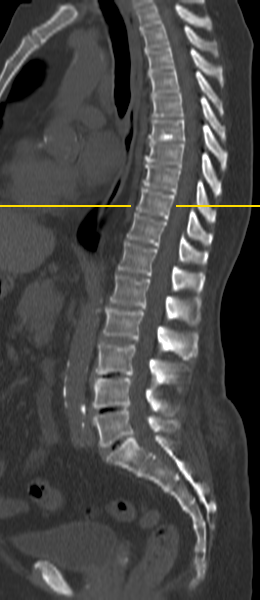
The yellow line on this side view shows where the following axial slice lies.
The slice is at T10.
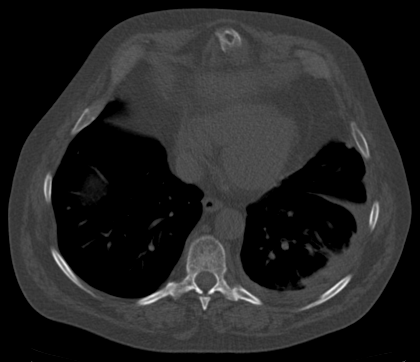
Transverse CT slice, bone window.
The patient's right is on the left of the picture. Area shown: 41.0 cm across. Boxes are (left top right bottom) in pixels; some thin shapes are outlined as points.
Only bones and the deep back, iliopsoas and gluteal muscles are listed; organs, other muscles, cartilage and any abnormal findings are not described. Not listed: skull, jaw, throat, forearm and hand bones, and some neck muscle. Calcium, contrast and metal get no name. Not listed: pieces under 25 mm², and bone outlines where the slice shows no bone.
Structures:
Part of T9: (199 296 210 308)
T10 vertebra: (173 235 236 299)
Left 7th rib: (351 123 369 159)
Left 8th rib: (370 202 378 231)
Left 9th rib: outline 348,276 350,276 349,281 335,295 312,307 299,310 315,302 328,289
Left 10th rib: (230 280 259 304)
Right 7th rib: (71 109 95 133)
Right 8th rib: (45 174 50 204)
Right 9th rib: (53 249 95 296)
Right 10th rib: (137 282 176 304)
Left deep back muscles: (210 299 265 327)
Right deep back muscles: (142 299 198 325)